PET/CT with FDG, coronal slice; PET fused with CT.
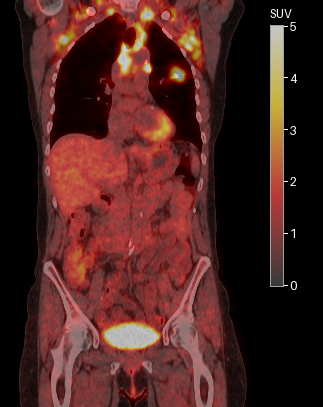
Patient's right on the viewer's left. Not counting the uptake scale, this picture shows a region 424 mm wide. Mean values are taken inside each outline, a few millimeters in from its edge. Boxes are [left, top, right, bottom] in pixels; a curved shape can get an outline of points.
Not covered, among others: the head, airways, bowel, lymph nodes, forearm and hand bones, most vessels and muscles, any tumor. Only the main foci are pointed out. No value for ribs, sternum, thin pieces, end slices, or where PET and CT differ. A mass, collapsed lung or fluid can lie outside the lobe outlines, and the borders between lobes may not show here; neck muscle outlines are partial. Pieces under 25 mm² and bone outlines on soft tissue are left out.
The plane lies in the middle of the trunk.
The urinary bladder is at [101, 323, 155, 348], peak above SUV 5, the top of the scale. Liver, [49, 133, 145, 217], SUVmean 1.9. Left lower lobe, [172, 111, 200, 151], SUVmean 0.3, well below the liver. Right lower lobe, [50, 111, 106, 145], SUVmean 0.3, well below the liver. Right middle lobe, [54, 90, 110, 123], SUVmean 0.3, well below the liver. Left upper lobe, [144, 23, 195, 119], SUVmean 0.4 away from the focus, well below the liver. Right upper lobe, [55, 15, 124, 93], SUVmean 0.4, well below the liver. The pancreas is at [109, 193, 128, 217] and [144, 186, 158, 196], SUVmean 1.4, below the liver. The spleen is at [191, 152, 199, 173]. Stomach [134, 143, 177, 183]: SUVmean 1.4, below the liver. The myocardium is at outline 150,107 160,107 171,118 174,130 167,140 160,140 159,142 145,140 137,132 137,126 143,133 151,137 161,137 168,132 169,126 164,116 155,110 151,110. The left atrium is at [135, 107, 147, 123] and [123, 101, 128, 108]. The right atrium is at [107, 105, 132, 136], SUVmean 1.0, below the liver. The left ventricle is at [137, 109, 168, 136], SUVmean 1.8, similar to the liver. Aorta [131, 199, 141, 243] and [129, 49, 149, 67]: SUVmean 1.1, below the liver. The left iliac artery is at [158, 300, 162, 305]. Right common iliac artery: [123, 244, 133, 256]. Right iliac artery: [99, 294, 101, 299]. Left iliac vein at [158, 306, 164, 314]. Right iliac vein: [95, 302, 100, 310]. Inferior vena cava, [109, 133, 122, 147], SUVmean 1.0, below the liver. Portal and splenic vein: [102, 182, 119, 192]. Pulmonary artery [121, 71, 147, 91]: SUVmean 1.1, below the liver. Left gluteus medius [203, 270, 218, 329]: SUVmean 1.0. Right gluteus medius [38, 278, 53, 344]: SUVmean 1.0. Left gluteus minimus [194, 283, 207, 333]: SUVmean 0.8. Right gluteus minimus [51, 283, 63, 335]: SUVmean 0.9. The left iliopsoas is at [158, 274, 192, 314], SUVmean 1.1. The right iliopsoas is at [65, 272, 102, 316], SUVmean 0.9. Left ilium and acetabulum, outline 201,257 207,257 209,265 202,272 195,287 190,306 192,322 179,323 174,329 170,329 167,334 168,342 164,344 162,330 179,307 187,287 191,284 191,279, SUVmean 1.0. The left pubic bone is at [142, 358, 150, 372]. The right ilium and acetabulum are at outline 46,261 50,261 53,264 65,290 82,314 94,326 98,338 95,348 93,346 93,338 89,333 85,333 81,329 67,329 65,327 66,311 64,302 54,281 43,271 43,264, SUVmean 1.0. The right inferior pubic (ischiopubic) ramus is at [111, 362, 119, 374]. Left clavicle at [162, 11, 168, 18]. Right clavicle: [87, 8, 94, 14]. The left femur is at [170, 323, 212, 406], SUVmean 0.6. Right femur [51, 326, 90, 406]: SUVmean 0.6. The right humerus is at [37, 0, 62, 14], SUVmean 0.4. The vertebra is at [109, 0, 138, 10], SUVmean 1.2. Right ribs at [84, 23, 94, 33] and [67, 43, 73, 52] and [57, 60, 61, 68] and [52, 73, 56, 82] and [50, 88, 54, 97] and [50, 105, 54, 113] and [48, 122, 51, 132] and [46, 144, 48, 155] and [46, 167, 48, 175] and [52, 197, 56, 207]. Left ribs at [162, 28, 171, 38] and [180, 49, 185, 57] and [191, 66, 194, 74] and [194, 81, 197, 87] and [195, 96, 197, 104] and [196, 113, 200, 123] and [201, 133, 204, 143] and [201, 154, 204, 164] and [198, 178, 202, 190].
Focal uptake in the chest, left of the midline, next to the left upper lobe and the aorta, at [143, 64, 151, 72]: peak above SUV 5, the top of the scale. Focal uptake in the lower neck or upper chest, left of the midline, next to the left upper lobe, at [140, 6, 153, 23]: peak above SUV 5, the top of the scale. Increased uptake in the chest, near the midline, next to the left upper lobe and the right upper lobe covers [117, 23, 146, 74] (peak above SUV 5, the top of the scale). A focus of increased uptake lies at the edge of the left upper lobe, at [170, 66, 184, 82]; peak above SUV 5, the top of the scale. There is a focus of increased uptake in the chest, right of the midline (peak above SUV 5, the top of the scale), at [56, 26, 75, 52]. Focal uptake in the lower neck, right of the midline, next to the right upper lobe, at [106, 8, 114, 14]: peak above SUV 5, the top of the scale.